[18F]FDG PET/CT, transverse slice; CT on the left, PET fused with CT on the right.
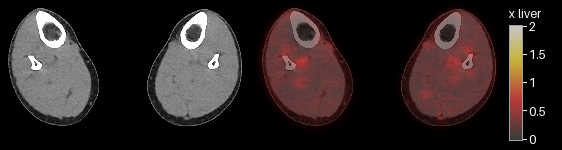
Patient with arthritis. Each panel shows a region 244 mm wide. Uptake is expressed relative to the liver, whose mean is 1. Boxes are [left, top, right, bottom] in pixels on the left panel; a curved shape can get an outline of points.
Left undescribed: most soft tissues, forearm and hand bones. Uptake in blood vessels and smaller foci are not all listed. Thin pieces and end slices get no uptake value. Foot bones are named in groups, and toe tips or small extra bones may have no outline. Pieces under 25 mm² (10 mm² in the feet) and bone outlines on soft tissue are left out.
The slice passes through the lower legs.
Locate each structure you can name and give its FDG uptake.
On this slice:
Left fibula: [209, 53, 219, 69]
Right fibula: [29, 55, 41, 69]
Left tibia: [180, 12, 206, 49]; mean uptake 0.1 times the liver's
Right tibia: [37, 10, 65, 48]; mean uptake 0.1 times the liver's